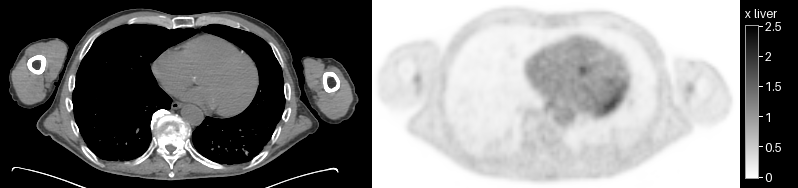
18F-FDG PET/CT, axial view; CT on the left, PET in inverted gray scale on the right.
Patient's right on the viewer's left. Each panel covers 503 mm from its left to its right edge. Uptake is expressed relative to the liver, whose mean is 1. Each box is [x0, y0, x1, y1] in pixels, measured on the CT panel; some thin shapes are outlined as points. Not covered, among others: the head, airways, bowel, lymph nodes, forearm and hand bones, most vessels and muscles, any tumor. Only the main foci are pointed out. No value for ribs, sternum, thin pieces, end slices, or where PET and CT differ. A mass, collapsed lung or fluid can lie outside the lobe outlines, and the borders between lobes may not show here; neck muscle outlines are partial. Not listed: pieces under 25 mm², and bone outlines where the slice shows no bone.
Chest.
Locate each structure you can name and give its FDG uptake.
Anatomy and uptake:
Left lower lobe: [192, 116, 274, 164]; mean uptake 0.3 times the liver's
Right lower lobe: [72, 76, 170, 161]; mean uptake 0.2 times the liver's
Right middle lobe: [77, 26, 195, 93]; mean uptake 0.1 times the liver's
Left upper lobe: outline 210,26 223,26 243,31 268,45 279,66 282,79 283,105 277,122 259,115 242,119 234,117 250,104 257,92 259,86 257,65 233,43 201,30; mean uptake 0.2 times the liver's
Myocardium: outline 240,53 250,55 258,65 260,72 258,92 241,113 234,116 219,115 216,108 233,109 249,96 254,82 251,65 246,60 239,60 218,73 201,72 208,66; mean uptake 1.1 times the liver's
Left atrium: [182, 85, 214, 108]; mean uptake 0.9 times the liver's
Right atrium: [151, 49, 192, 94]; mean uptake 0.9 times the liver's
Left ventricle: [197, 61, 253, 109]; mean uptake 1.1 times the liver's
Right ventricle: [181, 35, 240, 73]; mean uptake 0.9 times the liver's
Aorta: [181, 105, 203, 126]; mean uptake 0.9 times the liver's
Left deep back muscles: [174, 160, 206, 173]; mean uptake 0.4 times the liver's
Right deep back muscles: [140, 159, 168, 172]; mean uptake 0.5 times the liver's
Left humerus: [323, 72, 339, 92]; mean uptake 0.2 times the liver's
Right humerus: [27, 55, 45, 74]; mean uptake 0.2 times the liver's
Sternum: [171, 17, 194, 27]
Vertebrae (parts of three levels): [164, 116, 181, 121] and [157, 138, 184, 152] and [161, 153, 180, 167] and [169, 172, 173, 176]
Right ribs: [80, 37, 93, 59] and [69, 76, 74, 91] and [66, 98, 71, 110] and [71, 121, 78, 136] and [136, 139, 156, 163] and [82, 147, 99, 163]
Left ribs: [270, 43, 282, 65] and [284, 83, 290, 99] and [283, 108, 290, 120] and [272, 127, 280, 142] and outline 188,140 198,154 222,167 209,166 197,160 185,148 185,144 and [247, 152, 267, 167]